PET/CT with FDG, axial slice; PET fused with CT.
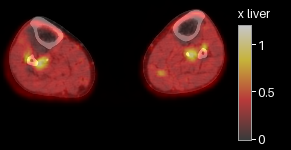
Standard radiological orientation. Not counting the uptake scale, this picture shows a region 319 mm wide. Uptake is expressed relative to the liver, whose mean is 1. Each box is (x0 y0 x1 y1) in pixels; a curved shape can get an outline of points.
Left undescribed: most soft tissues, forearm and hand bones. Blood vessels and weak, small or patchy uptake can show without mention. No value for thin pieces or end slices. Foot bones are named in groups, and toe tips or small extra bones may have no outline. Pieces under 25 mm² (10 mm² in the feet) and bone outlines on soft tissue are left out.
Lower legs.
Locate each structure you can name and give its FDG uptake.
| Structure | Location | Uptake |
|---|---|---|
| left fibula | (198 48 206 58) | - |
| right fibula | (27 55 37 65) | - |
| left tibia | (173 10 204 41) | about 0.1 x liver |
| right tibia | (30 17 62 48) | about 0.2 x liver |